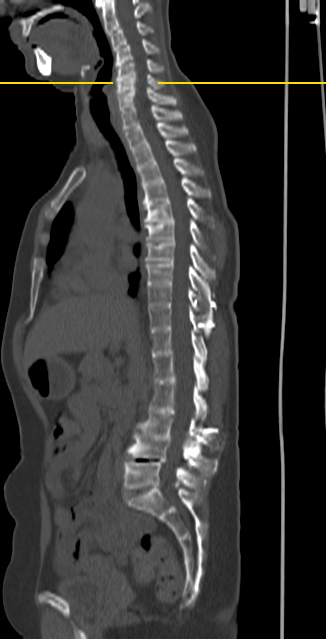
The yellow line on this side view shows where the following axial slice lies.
Level: C6.
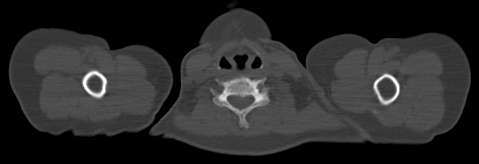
Transverse CT slice, bone window.
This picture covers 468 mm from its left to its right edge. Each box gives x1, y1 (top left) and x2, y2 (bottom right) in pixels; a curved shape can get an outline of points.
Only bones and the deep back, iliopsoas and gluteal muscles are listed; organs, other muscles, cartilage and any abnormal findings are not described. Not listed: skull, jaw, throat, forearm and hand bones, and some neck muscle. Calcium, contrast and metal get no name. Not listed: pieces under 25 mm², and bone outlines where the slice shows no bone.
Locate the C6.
At x1=211 y1=77 x2=269 y2=127.
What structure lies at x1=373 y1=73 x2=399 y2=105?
Left humerus.
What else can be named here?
Right humerus: x1=82 y1=70 x2=107 y2=99
Right paraspinal muscles (part): x1=213 y1=115 x2=230 y2=127
Left paraspinal muscles (part): x1=251 y1=111 x2=272 y2=128